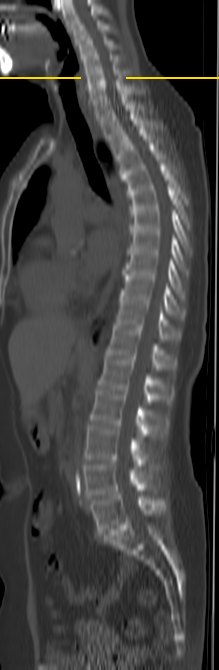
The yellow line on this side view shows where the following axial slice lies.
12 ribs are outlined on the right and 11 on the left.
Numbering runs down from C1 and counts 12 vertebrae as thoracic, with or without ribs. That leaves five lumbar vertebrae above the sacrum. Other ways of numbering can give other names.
Level: C6.
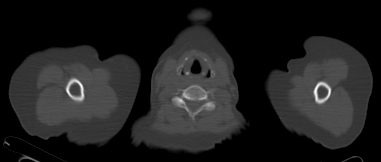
Transverse CT slice, bone window.
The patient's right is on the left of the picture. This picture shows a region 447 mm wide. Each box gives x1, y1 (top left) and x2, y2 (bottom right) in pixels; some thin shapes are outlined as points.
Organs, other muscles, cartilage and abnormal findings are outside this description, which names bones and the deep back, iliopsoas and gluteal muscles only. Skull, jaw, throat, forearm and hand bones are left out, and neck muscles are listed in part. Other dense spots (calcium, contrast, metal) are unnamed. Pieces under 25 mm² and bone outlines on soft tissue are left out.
C6 vertebra at x1=172 y1=85 x2=215 y2=121. Left humerus: x1=314 y1=80 x2=330 y2=103. Right humerus at x1=65 y1=77 x2=83 y2=101. Left deep back muscles (part) at x1=198 y1=115 x2=213 y2=127. Right deep back muscles (part) at x1=168 y1=112 x2=183 y2=125.